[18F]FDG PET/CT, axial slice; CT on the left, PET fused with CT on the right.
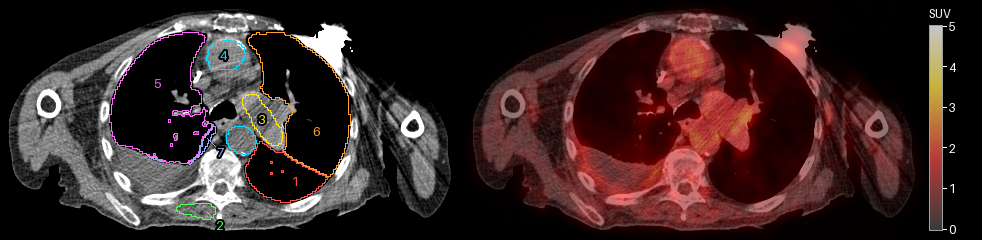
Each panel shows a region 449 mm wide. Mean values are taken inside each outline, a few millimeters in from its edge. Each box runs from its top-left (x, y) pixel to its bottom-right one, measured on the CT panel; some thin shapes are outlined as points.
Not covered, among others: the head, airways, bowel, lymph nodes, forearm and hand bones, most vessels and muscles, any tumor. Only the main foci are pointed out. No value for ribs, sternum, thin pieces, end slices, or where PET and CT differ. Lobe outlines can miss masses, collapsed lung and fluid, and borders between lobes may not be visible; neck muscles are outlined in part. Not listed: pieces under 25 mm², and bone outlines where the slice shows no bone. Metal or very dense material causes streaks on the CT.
Thoracic level.
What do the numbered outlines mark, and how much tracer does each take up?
1: left lower lobe, SUVmean 0.6
2: right deep back muscles, SUVmean 1.0
3: pulmonary artery, SUVmean 1.9
4: aorta, SUVmean 2.0
5: right upper lobe, SUVmean 0.5
6: left upper lobe, SUVmean 0.5
7: right lower lobe
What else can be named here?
Left deep back muscles: (225, 204) to (262, 220); SUVmean 1.2
Left humerus: (401, 111) to (423, 137); SUVmean 0.6
Right humerus: (37, 89) to (60, 117); SUVmean 0.4
Right scapula: (109, 195) to (138, 223)
Sternum: (213, 15) to (247, 31)
Vertebrae (parts of two levels): (203, 149) to (239, 166) and (189, 166) to (248, 208) and (217, 212) to (221, 219); SUVmean 1.4
Right ribs: (159, 26) to (175, 36) and (115, 58) to (130, 79) and (100, 103) to (108, 120) and (103, 138) to (111, 159) and (114, 172) to (130, 191) and (194, 177) to (201, 184) and (143, 191) to (181, 203)
Left ribs: (316, 49) to (335, 68) and (343, 78) to (353, 96) and (349, 120) to (356, 137) and (336, 157) to (348, 180) and (282, 195) to (319, 211)